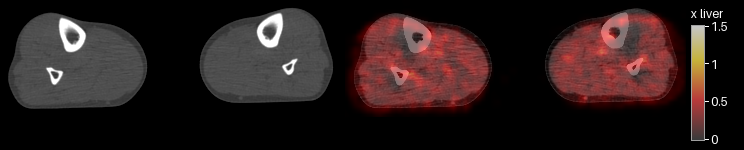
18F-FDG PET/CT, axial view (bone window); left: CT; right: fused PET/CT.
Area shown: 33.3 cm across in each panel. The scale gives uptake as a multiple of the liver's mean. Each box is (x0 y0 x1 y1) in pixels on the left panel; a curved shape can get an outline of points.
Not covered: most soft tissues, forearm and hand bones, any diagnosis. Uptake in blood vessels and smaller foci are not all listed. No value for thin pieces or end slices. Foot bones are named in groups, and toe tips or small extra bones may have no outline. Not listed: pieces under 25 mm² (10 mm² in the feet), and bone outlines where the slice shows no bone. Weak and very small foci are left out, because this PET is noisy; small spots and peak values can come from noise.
The slice passes through the lower legs.
The left fibula is at (282 58 297 75). The right fibula is at (46 66 62 84). Left tibia, (256 12 283 48), mean uptake 0.3 times the liver's. Right tibia (58 17 86 53): mean uptake 0.2 times the liver's.